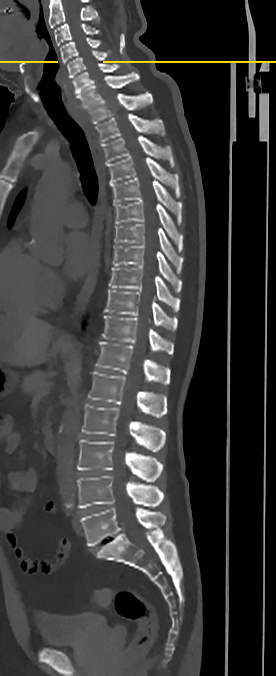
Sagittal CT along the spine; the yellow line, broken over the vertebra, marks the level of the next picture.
The line runs through the body of C5.
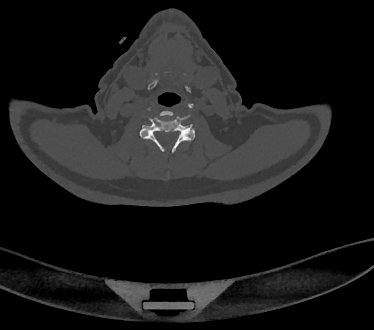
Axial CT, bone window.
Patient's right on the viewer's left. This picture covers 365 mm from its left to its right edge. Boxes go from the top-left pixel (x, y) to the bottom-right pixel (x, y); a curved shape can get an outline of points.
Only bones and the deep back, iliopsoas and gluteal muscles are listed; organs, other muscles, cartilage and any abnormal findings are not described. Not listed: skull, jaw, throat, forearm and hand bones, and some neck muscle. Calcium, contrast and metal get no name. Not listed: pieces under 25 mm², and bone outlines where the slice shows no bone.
Structures:
Part of C4: (162, 111) to (170, 115)
C5 vertebra: (138, 116) to (195, 144)
Left deep back muscles (part): (176, 154) to (194, 170)